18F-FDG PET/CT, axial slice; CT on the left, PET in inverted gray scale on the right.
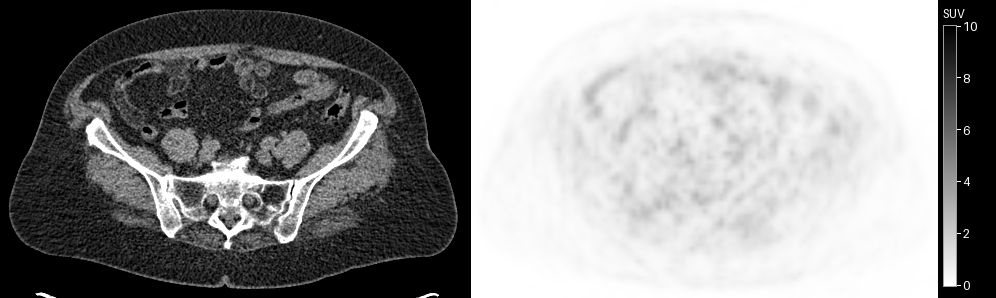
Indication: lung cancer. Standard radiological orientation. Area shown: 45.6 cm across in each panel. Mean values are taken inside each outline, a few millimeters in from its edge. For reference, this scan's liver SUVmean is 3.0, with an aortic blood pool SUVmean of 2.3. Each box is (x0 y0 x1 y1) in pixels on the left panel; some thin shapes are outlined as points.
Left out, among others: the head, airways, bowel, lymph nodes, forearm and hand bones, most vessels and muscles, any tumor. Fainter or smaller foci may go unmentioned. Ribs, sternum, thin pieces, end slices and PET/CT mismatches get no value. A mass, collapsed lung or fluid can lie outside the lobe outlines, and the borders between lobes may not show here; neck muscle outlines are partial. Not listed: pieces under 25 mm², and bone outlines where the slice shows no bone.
Pelvic level.
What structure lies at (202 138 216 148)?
Right iliac artery.
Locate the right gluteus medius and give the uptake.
At (85 153 153 210); SUVmean 0.8.
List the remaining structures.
Right iliac vein: (199 148 212 161)
Left deep back muscles: (237 233 269 250); SUVmean 0.8
Left iliac vein: (257 150 272 165)
Left ilium: outline 363,110 376,116 375,129 366,144 355,155 328,170 312,186 295,236 280,242 274,230 279,226 279,217 290,209 294,182 315,173 343,152 356,133; SUVmean 1.4
Right iliacus: outline 120,139 129,145 142,146 152,151 169,165 169,170 159,172 143,164 126,152; SUVmean 1.0
Right ilium: outline 96,116 101,117 110,135 129,156 160,176 169,176 165,190 181,220 181,229 173,236 166,235 160,226 156,202 145,176 124,159 89,144 86,126; SUVmean 1.4
Left psoas: (271 131 309 164); SUVmean 1.2
Right psoas: (163 130 196 159); SUVmean 1.1
Sacrum: (168 159 292 249); SUVmean 1.4
Left gluteus medius: (306 137 390 215); SUVmean 0.9
Right deep back muscles: (186 227 222 249); SUVmean 0.7
Right gluteus maximus: (111 208 153 229); SUVmean 0.6
Left iliacus: outline 353,117 356,117 355,133 342,152 302,175 300,168 325,143 338,139; SUVmean 0.9
Left iliac artery: (263 137 275 147)
Left gluteus maximus: (306 210 356 235); SUVmean 0.5